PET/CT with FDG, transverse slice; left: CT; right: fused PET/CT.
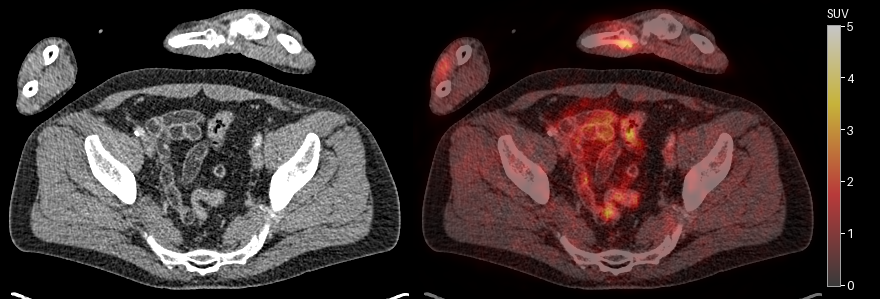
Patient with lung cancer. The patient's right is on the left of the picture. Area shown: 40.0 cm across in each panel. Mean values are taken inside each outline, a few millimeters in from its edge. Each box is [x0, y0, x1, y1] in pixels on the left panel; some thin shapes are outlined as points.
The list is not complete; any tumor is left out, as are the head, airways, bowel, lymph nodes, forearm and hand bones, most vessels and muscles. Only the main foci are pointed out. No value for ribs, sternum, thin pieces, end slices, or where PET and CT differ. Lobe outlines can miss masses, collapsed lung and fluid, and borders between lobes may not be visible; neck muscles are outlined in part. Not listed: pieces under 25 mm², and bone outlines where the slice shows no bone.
Pelvic level.
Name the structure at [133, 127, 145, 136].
Right iliac artery.
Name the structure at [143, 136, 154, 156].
Right iliac vein.
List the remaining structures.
Left iliac bone: [270, 133, 319, 210] and [258, 225, 268, 247]; mean SUV 0.7
Left gluteus medius: [286, 137, 366, 229]; mean SUV 0.6
Left iliac artery: [253, 133, 262, 147]
Right iliopsoas muscle: [76, 116, 140, 167]; mean SUV 0.6
Left iliac vein: [250, 147, 262, 169]
Right gluteus maximus: outline 36,211 59,222 125,237 148,250 157,259 160,270 150,272 121,256 44,238 36,232 33,223; mean SUV 0.4
Left iliopsoas muscle: [263, 113, 331, 166]; mean SUV 0.6
Left gluteus maximus: outline 355,222 365,222 362,235 296,253 262,272 247,270 250,260 277,247 287,237 324,228 345,227; mean SUV 0.4
Right gluteus minimus: outline 67,134 77,140 89,172 114,196 114,201 98,198 72,178 62,149 62,137; mean SUV 0.7
Right iliac bone: [86, 136, 135, 202]; mean SUV 0.8
Left gluteus minimus: outline 333,137 342,137 343,144 331,178 308,198 300,199 298,193 320,169 324,151; mean SUV 0.6
Right gluteus medius: [38, 142, 121, 226]; mean SUV 0.5
Sacrum: [150, 237, 257, 273]; mean SUV 0.5